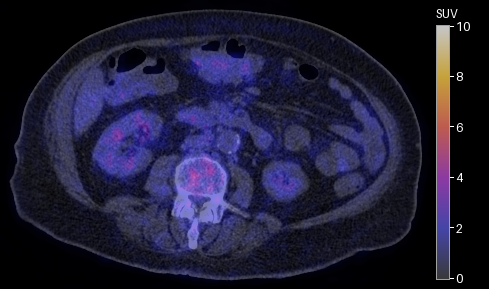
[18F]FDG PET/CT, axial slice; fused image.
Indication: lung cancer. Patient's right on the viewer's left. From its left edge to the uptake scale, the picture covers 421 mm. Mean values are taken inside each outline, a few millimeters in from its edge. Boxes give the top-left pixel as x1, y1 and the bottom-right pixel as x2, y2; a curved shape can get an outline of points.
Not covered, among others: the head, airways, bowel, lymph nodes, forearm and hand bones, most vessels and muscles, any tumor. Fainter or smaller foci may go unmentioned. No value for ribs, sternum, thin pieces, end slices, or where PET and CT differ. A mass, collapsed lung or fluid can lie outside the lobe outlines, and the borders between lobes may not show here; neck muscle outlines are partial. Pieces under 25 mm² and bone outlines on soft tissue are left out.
Abdominal level.
The left kidney is at x1=263 y1=161 x2=308 y2=200, SUVmean 1.7. Right kidney, x1=93 y1=110 x2=162 y2=175, SUVmean 2.2. Liver x1=73 y1=69 x2=103 y2=134: SUVmean 1.6. Pancreas at x1=209 y1=101 x2=219 y2=111. The aorta is at x1=217 y1=129 x2=239 y2=152, SUVmean 1.6. The inferior vena cava is at x1=184 y1=135 x2=206 y2=148, SUVmean 1.9. Left deep back muscles x1=203 y1=216 x2=262 y2=255: SUVmean 0.7. Right deep back muscles x1=121 y1=209 x2=185 y2=249: SUVmean 0.8. The left psoas is at x1=230 y1=166 x2=251 y2=205, SUVmean 0.9. The right psoas is at x1=146 y1=155 x2=174 y2=195, SUVmean 1.2. Vertebrae (parts of two levels) x1=172 y1=156 x2=248 y2=222 and x1=181 y1=206 x2=193 y2=217 and x1=200 y1=209 x2=213 y2=222 and x1=187 y1=219 x2=197 y2=248: SUVmean 2.5.